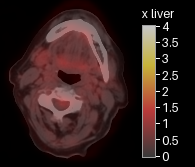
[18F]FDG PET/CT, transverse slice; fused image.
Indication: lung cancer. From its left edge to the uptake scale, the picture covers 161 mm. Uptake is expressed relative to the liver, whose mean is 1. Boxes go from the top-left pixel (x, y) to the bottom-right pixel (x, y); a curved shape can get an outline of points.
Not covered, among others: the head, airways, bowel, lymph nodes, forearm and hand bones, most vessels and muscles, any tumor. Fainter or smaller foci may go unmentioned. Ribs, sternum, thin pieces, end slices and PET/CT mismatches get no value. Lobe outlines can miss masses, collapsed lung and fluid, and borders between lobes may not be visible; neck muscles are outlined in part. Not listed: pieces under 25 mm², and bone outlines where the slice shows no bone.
Level of the middle cervical spine.
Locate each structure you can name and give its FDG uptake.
Cervical vertebra: (38, 87) to (82, 122)